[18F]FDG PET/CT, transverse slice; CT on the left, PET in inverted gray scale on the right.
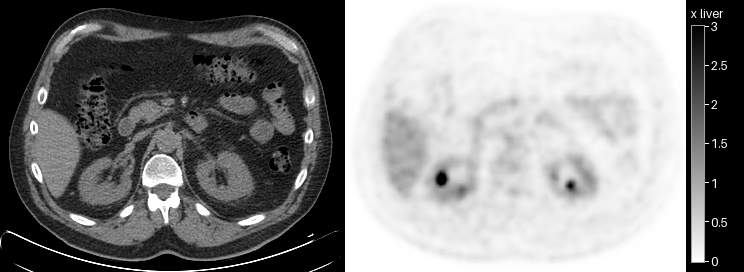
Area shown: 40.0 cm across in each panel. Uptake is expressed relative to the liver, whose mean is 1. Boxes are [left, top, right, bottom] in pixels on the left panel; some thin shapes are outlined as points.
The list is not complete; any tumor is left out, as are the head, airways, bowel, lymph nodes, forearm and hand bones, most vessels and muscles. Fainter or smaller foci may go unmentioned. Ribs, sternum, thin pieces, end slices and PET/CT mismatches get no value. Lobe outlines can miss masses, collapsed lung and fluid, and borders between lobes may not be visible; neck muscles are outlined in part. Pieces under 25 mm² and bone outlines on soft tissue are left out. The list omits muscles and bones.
The slice passes through the abdomen.
On this slice:
Left kidney: [196, 152, 253, 200]; mean uptake 1.0 times the liver's
Right kidney: [79, 157, 131, 203]; mean uptake 1.3 times the liver's
Liver: [35, 108, 80, 197]; here 1.0 times the whole liver's mean
Pancreas: [131, 101, 167, 121]; mean uptake 0.6 times the liver's
Aorta: [156, 129, 180, 152]; mean uptake 0.8 times the liver's
Inferior vena cava: [135, 130, 147, 139]
On PET there is increased uptake at [222, 182, 228, 189], in or next to the left kidney (peak over 3 x liver, where the scale ends). Increased uptake in or close to the right kidney lies at [90, 171, 101, 185]; peak over 3 x liver, where the scale ends.